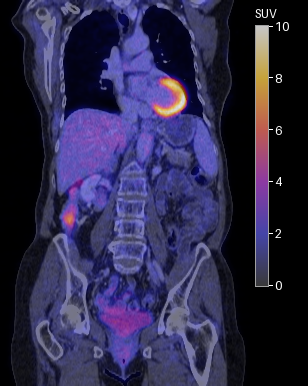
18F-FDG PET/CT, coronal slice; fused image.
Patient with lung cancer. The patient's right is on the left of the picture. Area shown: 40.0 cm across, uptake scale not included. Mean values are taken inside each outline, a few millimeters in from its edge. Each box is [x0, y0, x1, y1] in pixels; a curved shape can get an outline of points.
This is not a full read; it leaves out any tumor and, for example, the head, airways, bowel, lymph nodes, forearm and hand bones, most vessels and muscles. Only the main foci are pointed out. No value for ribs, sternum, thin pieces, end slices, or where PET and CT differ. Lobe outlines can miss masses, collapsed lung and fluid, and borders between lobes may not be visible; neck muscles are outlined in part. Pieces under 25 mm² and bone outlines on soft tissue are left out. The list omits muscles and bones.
The plane lies in the middle of the trunk.
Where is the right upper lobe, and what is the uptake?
At [64, 11, 117, 80]; SUVmean about 0.5, well below the liver.
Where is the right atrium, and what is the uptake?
At [117, 90, 141, 113]; SUVmean about 1.8, below the liver.
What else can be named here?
Portal and splenic vein: [161, 146, 170, 155] and [101, 148, 105, 151]
Left upper lobe: [142, 6, 201, 111]; SUVmean about 0.6, well below the liver
Right middle lobe: [64, 75, 111, 102]; SUVmean about 0.5, well below the liver
Inferior vena cava: [119, 111, 137, 145]; SUVmean about 2.1, below the liver
Myocardium: outline 163,79 171,79 176,82 183,90 186,99 184,108 171,117 160,117 149,110 151,107 160,112 173,111 179,104 177,90 168,83 160,83; SUVmean about 8.1, well above the liver
Right adrenal gland: [114, 146, 122, 160]
Left ventricle: [151, 84, 178, 111]; SUVmean about 3.8, above the liver
Aorta: [123, 36, 148, 55] and [136, 133, 151, 160]; SUVmean about 2.1, below the liver
Right kidney: [79, 174, 100, 201]
Stomach: [156, 116, 195, 145]; SUVmean about 1.6, below the liver
Left adrenal gland: [155, 144, 160, 162]
Right lower lobe: [64, 96, 116, 117]; SUVmean about 0.5, well below the liver
Pancreas: [167, 150, 192, 168]; SUVmean about 1.1, below the liver
Left atrium: [128, 77, 159, 104]
Left iliac vein: [146, 259, 159, 284]; SUVmean about 1.6, below the liver
Liver: [56, 109, 120, 196] and [130, 126, 136, 134]; SUVmean about 2.6
Left lower lobe: [186, 111, 201, 115]
Pulmonary artery: [123, 51, 150, 70]; SUVmean about 2.1, below the liver
Left thyroid lobe: [127, 4, 136, 20]
Spleen: [193, 120, 217, 177]; SUVmean about 2.0, below the liver
Urinary bladder: [101, 309, 151, 329]; peak SUV 4.5 in this picture
Left iliac artery: [153, 260, 163, 280]
Increased uptake in or close to the urinary bladder lies at [109, 309, 115, 312] and [110, 320, 128, 333]; highest among them: peak SUV 4.5 in this picture. On PET there is increased uptake at [71, 187, 74, 192], in or next to the right kidney (peak SUV 4.1 in this picture).
There is increased uptake outside the named organs at [63, 210, 74, 226] (peak SUV 6.9 in this picture).